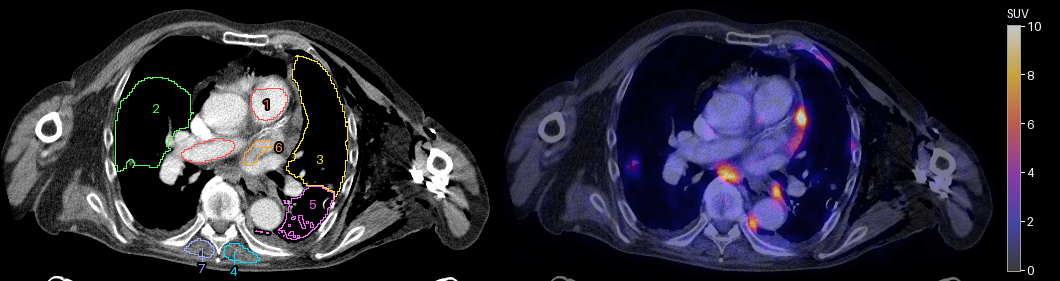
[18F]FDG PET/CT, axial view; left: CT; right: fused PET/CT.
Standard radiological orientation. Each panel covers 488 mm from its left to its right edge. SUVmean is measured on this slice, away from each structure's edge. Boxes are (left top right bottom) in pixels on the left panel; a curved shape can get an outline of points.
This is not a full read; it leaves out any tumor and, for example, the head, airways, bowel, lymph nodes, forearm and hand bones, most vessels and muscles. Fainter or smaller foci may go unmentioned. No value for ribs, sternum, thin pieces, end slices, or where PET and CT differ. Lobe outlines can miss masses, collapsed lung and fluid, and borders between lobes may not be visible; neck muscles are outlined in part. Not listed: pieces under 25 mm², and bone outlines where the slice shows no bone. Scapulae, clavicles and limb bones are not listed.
Thoracic level.
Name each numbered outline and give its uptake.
1: pulmonary artery, SUVmean 1.6
2: right middle lobe, SUVmean 0.6
3: left upper lobe, SUVmean 0.7
4: left deep back muscles, SUVmean 1.1
5: left lower lobe, SUVmean 0.7
6: left atrium
7: right deep back muscles, SUVmean 1.0
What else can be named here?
Right lower lobe: (118 166 211 231); SUVmean 0.8
Right upper lobe: (121 37 247 99) and (195 89 208 108); SUVmean 0.3
Right ventricular outflow tract at its junction with the pulmonary artery: (257 80 282 88)
Aorta: (203 92 247 130) and (251 198 280 230); SUVmean 1.8
Sternum: (223 31 268 45)
Vertebrae (parts of two levels): (203 178 240 220) and (203 225 213 233) and (226 226 236 234) and (201 231 236 251)
Right ribs: (114 71 130 102) and (104 129 113 148) and (106 160 116 182) and (115 200 136 231) and outline 200,214 204,220 203,224 184,244 172,245 161,242 185,232 195,223
Left ribs: (349 117 356 137) and (349 151 357 165) and (341 177 351 196) and (318 212 336 239) and outline 240,220 243,220 245,227 258,241 283,249 288,254 271,255 253,250 238,229
Focal uptake in the chest, left of the midline, next to the left upper lobe, at (284 103 307 156): peak above SUV 10, the top of the scale. A focus of increased uptake lies in the chest, near the midline, next to the spine and the right lower lobe, at (210 163 239 186); peak SUV 9.5 in this picture. A focus of increased uptake lies in the chest, left of the midline, next to the aorta, at (266 181 283 207); peak SUV 9.1 in this picture. There is a focus of increased uptake in the chest, left of the midline, next to a left rib and the aorta (peak SUV 8.0 in this picture), at (243 212 256 233). There is a focus of increased uptake in the chest, left of the midline, next to the left upper lobe and a left rib (peak SUV 4.5 in this picture), at (346 140 353 152). A focus of increased uptake lies in the chest, left of the midline, next to the left upper lobe, at (312 51 328 65); peak SUV 4.4 in this picture.